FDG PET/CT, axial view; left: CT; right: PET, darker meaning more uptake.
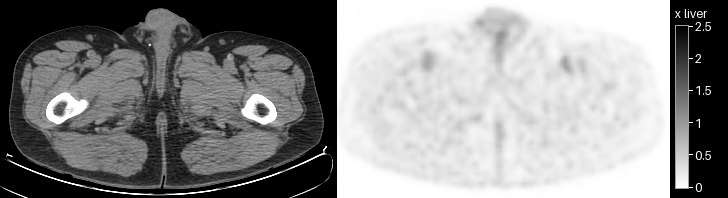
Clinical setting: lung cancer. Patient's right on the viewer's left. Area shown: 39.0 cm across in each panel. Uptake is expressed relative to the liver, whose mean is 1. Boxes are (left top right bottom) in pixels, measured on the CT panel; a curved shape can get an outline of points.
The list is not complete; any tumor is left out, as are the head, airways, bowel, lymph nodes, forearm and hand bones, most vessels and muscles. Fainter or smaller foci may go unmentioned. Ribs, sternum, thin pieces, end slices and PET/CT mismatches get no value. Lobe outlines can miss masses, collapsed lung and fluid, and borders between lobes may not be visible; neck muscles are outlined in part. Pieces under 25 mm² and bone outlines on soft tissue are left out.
Level of the upper thighs, below the pelvic bones.
Outlined structures:
Left gluteus maximus: (184 132 281 172); mean uptake 0.2 times the liver's
Right gluteus maximus: (52 133 145 173); mean uptake 0.3 times the liver's
Left femur: (241 94 276 123); mean uptake 0.2 times the liver's
Right femur: (46 92 88 123); mean uptake 0.3 times the liver's